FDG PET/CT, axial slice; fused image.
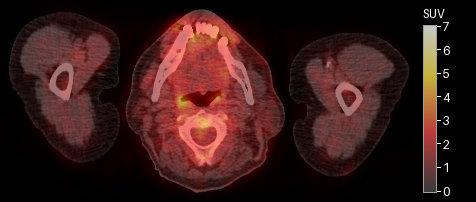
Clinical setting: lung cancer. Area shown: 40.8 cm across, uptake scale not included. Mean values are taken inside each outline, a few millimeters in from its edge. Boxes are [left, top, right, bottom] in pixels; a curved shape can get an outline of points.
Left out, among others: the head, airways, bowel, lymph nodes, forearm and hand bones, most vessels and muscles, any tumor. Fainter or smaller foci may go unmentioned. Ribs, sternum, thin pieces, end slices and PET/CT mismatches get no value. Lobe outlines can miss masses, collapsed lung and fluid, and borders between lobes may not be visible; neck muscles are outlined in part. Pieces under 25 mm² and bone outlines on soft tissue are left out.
Level of the upper cervical spine.
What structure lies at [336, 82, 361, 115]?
Left humerus, mean SUV 1.2.
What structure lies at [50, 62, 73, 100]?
Right humerus, mean SUV 1.1.
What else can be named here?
Cervical vertebra: [178, 110, 226, 164]; mean SUV 3.1
There is a focus of increased uptake at the level of the upper neck, right of the midline, in front of the spine (SUV up to 4.7 here), at [176, 94, 189, 109]. Focal uptake at the level of the upper neck, over 4 cm in front of the spine, near the midline, at [188, 33, 202, 46]: SUV up to 3.9 here. A focus of increased uptake lies at the level of the upper neck, left of the midline, in front of the spine, at [214, 93, 221, 102]; SUV up to 3.9 here. Focal uptake at the level of the upper neck, over 4 cm in front of the spine, at [174, 25, 181, 28]: SUV up to 3.4 here. A focus of increased uptake lies at the level of the upper neck, over 4 cm in front of the spine, at [228, 35, 234, 43]; SUV up to 3.2 here.